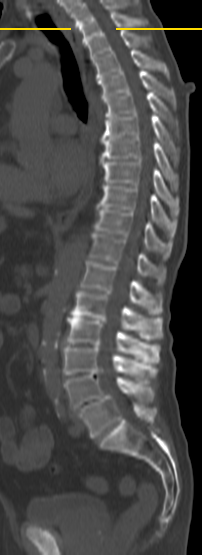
The yellow line on this side view shows where the following axial slice lies.
The line crosses the T2 vertebral body.
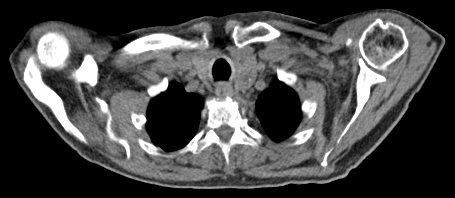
Transverse CT slice, soft-tissue window.
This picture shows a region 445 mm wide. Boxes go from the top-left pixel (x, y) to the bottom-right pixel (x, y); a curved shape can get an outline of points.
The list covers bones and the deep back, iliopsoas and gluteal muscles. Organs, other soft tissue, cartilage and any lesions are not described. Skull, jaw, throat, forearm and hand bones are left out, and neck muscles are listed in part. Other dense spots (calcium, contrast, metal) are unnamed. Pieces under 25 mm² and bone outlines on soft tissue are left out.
| Structure | Location |
|---|---|
| T2 | (208, 100) to (240, 127) and (221, 144) to (228, 160) |
| part of T3 | (194, 131) to (217, 153) and (231, 128) to (256, 145) |
| left rib 1 | (278, 71) to (296, 83) |
| left rib 2 | (301, 101) to (314, 117) |
| left rib 3 | (294, 129) to (311, 143) and (242, 119) to (260, 138) |
| right rib 1 | (147, 78) to (167, 96) |
| right rib 2 | (132, 114) to (145, 128) |
| right rib 3 | (140, 140) to (160, 154) and (180, 128) to (206, 153) |
| left clavicle | (234, 23) to (280, 46) |
| right clavicle | (124, 34) to (206, 53) |
| left humerus | (359, 20) to (407, 69) |
| right humerus | (36, 31) to (69, 69) |
| left scapula | outline (360, 58) (384, 80) (370, 87) (368, 100) (323, 164) (328, 148) (339, 139) (355, 113) |
| right scapula | outline (35, 53) (46, 68) (43, 81) (61, 99) (69, 121) (85, 141) (72, 134) (26, 83) (25, 71) and (57, 54) to (96, 85) and outline (93, 98) (101, 98) (108, 103) (106, 107) (109, 108) (109, 111) (113, 111) (111, 118) (116, 119) (110, 126) (116, 130) (114, 132) (120, 134) (119, 138) (125, 138) (127, 149) (120, 140) (107, 135) (109, 134) (106, 133) (108, 131) (105, 126) (108, 125) (106, 124) (108, 117) (104, 115) (103, 111) (97, 111) (103, 110) (98, 106) (102, 103) (97, 98) |
| left paraspinal muscles | (232, 146) to (263, 168) |
| right paraspinal muscles | (191, 146) to (222, 170) |